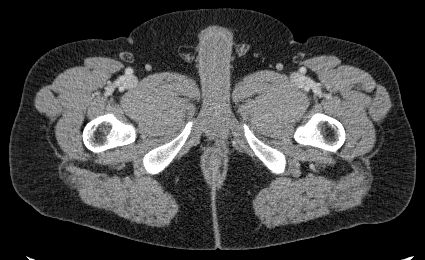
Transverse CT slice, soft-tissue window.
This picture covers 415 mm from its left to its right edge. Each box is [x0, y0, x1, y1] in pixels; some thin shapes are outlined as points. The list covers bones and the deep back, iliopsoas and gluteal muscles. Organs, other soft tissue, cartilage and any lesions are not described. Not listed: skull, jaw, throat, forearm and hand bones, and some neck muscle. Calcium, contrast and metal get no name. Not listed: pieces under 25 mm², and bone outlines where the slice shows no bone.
The slice passes through the pelvis.
[{"structure": "left inferior pubic (ischiopubic) ramus and ischium", "location": "outline 244,123 264,145 284,155 286,162 281,173 270,170 250,147 242,128"}, {"structure": "right inferior pubic (ischiopubic) ramus and ischium", "location": "outline 188,122 192,122 191,130 171,161 157,173 145,170 144,155 174,140"}, {"structure": "left femur", "location": "[295, 113, 345, 151]"}, {"structure": "right femur", "location": "[83, 114, 134, 152]"}, {"structure": "left gluteus maximus", "location": "[258, 172, 366, 224]"}, {"structure": "right gluteus maximus", "location": "[65, 168, 174, 222]"}]